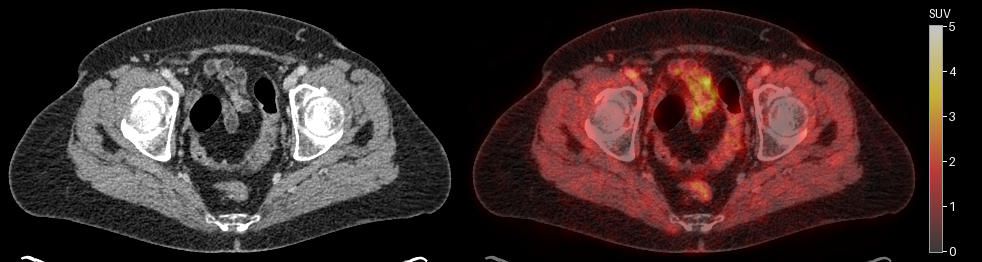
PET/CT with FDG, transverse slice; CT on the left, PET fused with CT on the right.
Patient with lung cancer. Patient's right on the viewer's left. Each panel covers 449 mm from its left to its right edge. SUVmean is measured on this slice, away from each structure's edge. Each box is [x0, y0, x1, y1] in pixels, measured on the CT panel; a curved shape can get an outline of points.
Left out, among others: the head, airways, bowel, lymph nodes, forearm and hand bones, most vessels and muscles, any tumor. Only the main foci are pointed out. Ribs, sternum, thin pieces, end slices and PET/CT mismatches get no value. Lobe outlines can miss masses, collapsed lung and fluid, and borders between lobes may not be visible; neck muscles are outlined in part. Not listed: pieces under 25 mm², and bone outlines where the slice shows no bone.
Pelvis.
Outlined structures:
Left external iliac or femoral artery: [297, 66, 308, 74]
Right external iliac or femoral artery: [161, 69, 171, 77]
Left external iliac or femoral vein: [284, 72, 297, 88]
Right external iliac or femoral vein: [170, 77, 182, 91]
Left gluteus maximus: outline 387,144 391,147 393,174 385,182 324,203 285,222 266,219 269,210 281,198 324,170 362,160; mean SUV 1.1
Right gluteus maximus: outline 78,152 103,163 139,170 176,190 202,215 202,225 187,225 156,209 96,188 76,169; mean SUV 1.1
Left gluteus medius: [349, 97, 386, 157]; mean SUV 1.1
Right gluteus medius: [75, 98, 111, 159]; mean SUV 1.2
Left gluteus minimus: [340, 92, 363, 148]; mean SUV 1.2
Right gluteus minimus: outline 107,109 112,113 123,136 134,146 134,151 116,143 104,129 103,115; mean SUV 1.5
Left iliopsoas muscle: [304, 66, 343, 86]; mean SUV 1.5
Right iliopsoas muscle: [120, 67, 163, 86]; mean SUV 1.1
Left iliac bone and acetabulum: [289, 84, 342, 160]; mean SUV 0.8
Right iliac bone and acetabulum: [123, 86, 179, 160]; mean SUV 0.8
Sacrum: [206, 214, 259, 231]; mean SUV 0.6
Left femur: [304, 95, 343, 136]; mean SUV 0.6
Right femur: [125, 101, 161, 131]